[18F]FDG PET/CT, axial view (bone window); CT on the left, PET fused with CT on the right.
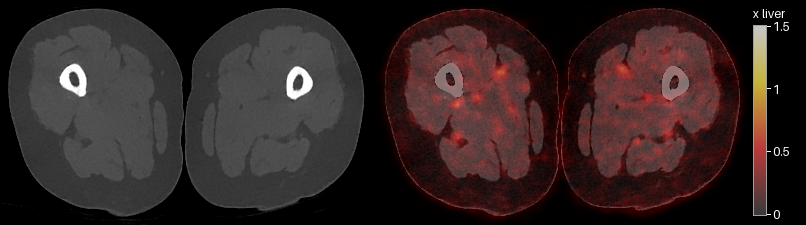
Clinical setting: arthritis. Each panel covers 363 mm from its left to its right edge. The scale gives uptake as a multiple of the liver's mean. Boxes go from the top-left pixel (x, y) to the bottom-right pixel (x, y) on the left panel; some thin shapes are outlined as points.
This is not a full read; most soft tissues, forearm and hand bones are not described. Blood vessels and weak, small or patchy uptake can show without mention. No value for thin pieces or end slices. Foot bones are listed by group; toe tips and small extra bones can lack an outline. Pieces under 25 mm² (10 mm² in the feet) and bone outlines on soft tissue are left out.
Thighs.
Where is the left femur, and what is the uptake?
At (285, 64) to (313, 98); mean uptake 0.1 times the liver's.
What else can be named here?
Right femur: (58, 61) to (86, 97); mean uptake 0.1 times the liver's